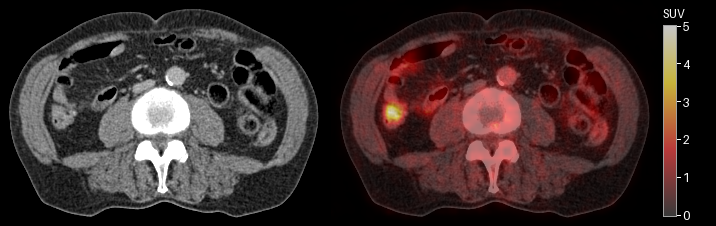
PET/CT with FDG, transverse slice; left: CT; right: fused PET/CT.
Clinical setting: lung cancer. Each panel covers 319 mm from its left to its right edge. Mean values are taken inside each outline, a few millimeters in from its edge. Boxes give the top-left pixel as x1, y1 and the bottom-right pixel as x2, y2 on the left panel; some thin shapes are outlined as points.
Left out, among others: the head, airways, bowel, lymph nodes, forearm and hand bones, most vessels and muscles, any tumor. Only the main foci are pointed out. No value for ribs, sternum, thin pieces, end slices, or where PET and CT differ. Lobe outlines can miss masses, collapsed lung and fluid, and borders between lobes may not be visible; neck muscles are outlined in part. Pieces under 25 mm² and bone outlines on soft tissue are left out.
The slice passes through the abdomen.
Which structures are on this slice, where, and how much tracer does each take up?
Aorta x1=165 y1=65 x2=186 y2=84: SUVmean 1.4. The inferior vena cava is at x1=133 y1=79 x2=153 y2=92. The left deep back muscles are at x1=171 y1=155 x2=232 y2=200, SUVmean 0.6. Right deep back muscles, x1=91 y1=158 x2=153 y2=198, SUVmean 0.6. Left psoas x1=191 y1=98 x2=223 y2=144: SUVmean 0.6. The right psoas is at x1=99 y1=99 x2=130 y2=144, SUVmean 0.9. Vertebrae (parts of two levels) x1=132 y1=89 x2=188 y2=134 and x1=134 y1=141 x2=150 y2=159 and x1=171 y1=141 x2=187 y2=160 and outline 169,144 178,150 181,160 172,159 168,163 164,180 167,189 160,192 157,189 157,170 150,160 142,159 142,152 151,147 161,158: SUVmean 1.2.
There is increased uptake outside the named organs at x1=57 y1=108 x2=66 y2=116 (peak SUV 4.7 in this picture).